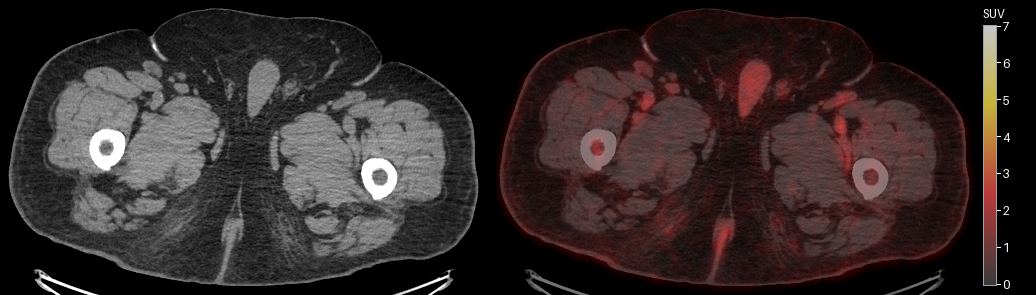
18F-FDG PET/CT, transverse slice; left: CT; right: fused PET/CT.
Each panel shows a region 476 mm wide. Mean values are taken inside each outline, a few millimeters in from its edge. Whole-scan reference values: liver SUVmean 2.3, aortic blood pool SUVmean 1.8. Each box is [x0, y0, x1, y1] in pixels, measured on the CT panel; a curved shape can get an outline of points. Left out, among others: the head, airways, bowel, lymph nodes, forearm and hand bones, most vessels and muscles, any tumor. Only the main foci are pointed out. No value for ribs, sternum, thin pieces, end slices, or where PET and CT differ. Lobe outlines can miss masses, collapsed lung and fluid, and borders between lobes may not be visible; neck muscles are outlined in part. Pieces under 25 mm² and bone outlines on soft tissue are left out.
Level of the upper thighs, below the pelvic bones.
[{"structure": "left gluteus maximus", "location": "[330, 213, 396, 252]", "uptake": "mean SUV 0.5"}, {"structure": "right gluteus maximus", "location": "[75, 190, 115, 229]", "uptake": "mean SUV 0.5"}, {"structure": "left femur", "location": "[361, 158, 396, 199]", "uptake": "mean SUV 0.8"}, {"structure": "right femur", "location": "[89, 129, 125, 169]", "uptake": "mean SUV 0.8"}]